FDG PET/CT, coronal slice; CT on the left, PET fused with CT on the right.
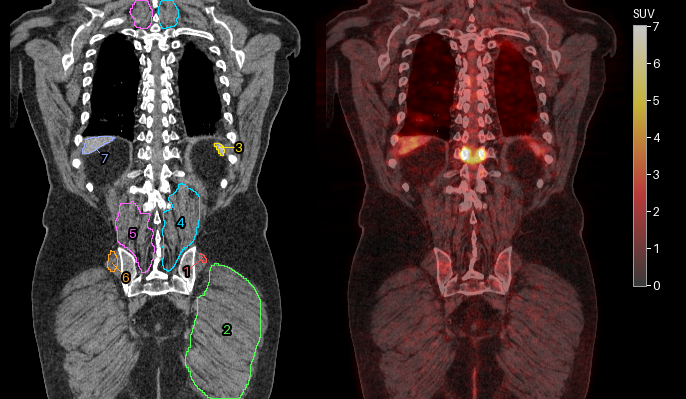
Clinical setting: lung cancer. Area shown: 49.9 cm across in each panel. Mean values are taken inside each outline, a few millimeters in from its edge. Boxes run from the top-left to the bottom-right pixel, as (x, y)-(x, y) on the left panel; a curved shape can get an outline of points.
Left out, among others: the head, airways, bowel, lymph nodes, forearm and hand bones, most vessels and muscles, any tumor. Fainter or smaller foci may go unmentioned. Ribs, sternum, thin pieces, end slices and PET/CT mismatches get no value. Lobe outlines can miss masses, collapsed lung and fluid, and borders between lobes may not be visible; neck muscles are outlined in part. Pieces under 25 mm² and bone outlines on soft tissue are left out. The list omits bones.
The plane lies in the back part of the trunk.
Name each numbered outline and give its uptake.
1: left gluteus medius
2: left gluteus maximus, SUVmean 0.7
3: spleen
4: left deep back muscles, SUVmean 0.9
5: right deep back muscles, SUVmean 0.8
6: right gluteus medius
7: liver, SUVmean 3.1
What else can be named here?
Left lower lobe: (176, 41)-(222, 136); SUVmean 1.1, well below the liver
Right lower lobe: (83, 43)-(139, 140); SUVmean 0.8, well below the liver
Right upper lobe: (96, 32)-(128, 63); SUVmean 0.9, well below the liver
Right gluteus maximus: (58, 267)-(134, 398); SUVmean 0.7
Focal uptake at the edge of the spine, at (144, 148)-(167, 160): peak above SUV 7, the top of the scale.